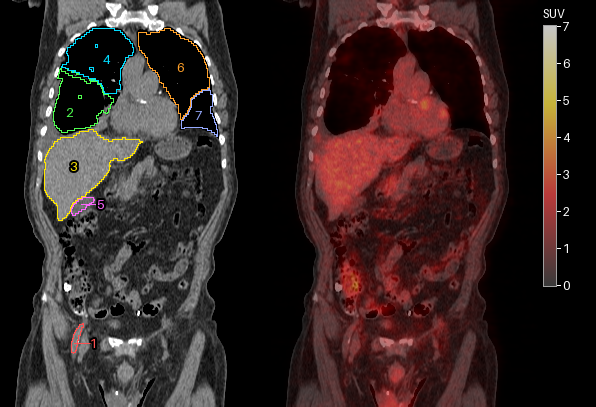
18F-FDG PET/CT, coronal reformat; left: CT; right: fused PET/CT.
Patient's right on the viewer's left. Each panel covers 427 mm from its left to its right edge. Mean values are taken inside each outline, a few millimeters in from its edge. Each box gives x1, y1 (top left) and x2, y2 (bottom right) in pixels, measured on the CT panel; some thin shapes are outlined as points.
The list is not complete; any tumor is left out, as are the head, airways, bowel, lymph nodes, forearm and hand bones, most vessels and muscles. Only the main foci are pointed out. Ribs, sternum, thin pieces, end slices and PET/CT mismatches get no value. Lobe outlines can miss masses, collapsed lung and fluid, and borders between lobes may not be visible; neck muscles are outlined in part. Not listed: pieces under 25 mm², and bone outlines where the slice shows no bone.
The plane lies in the middle of the trunk.
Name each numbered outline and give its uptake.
1: right external iliac or femoral artery
2: right lower lobe, SUVmean 0.4
3: liver, SUVmean 2.3
4: right upper lobe, SUVmean 0.6
5: gallbladder, SUVmean 1.6
6: left upper lobe, SUVmean 0.4
7: left lower lobe, SUVmean 0.2
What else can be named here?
Urinary bladder: x1=109 y1=323 x2=117 y2=325
Right middle lobe: x1=109 y1=94 x2=118 y2=98
Pancreas: x1=119 y1=156 x2=156 y2=200; SUVmean 1.3
Stomach: x1=154 y1=135 x2=191 y2=158; SUVmean 1.1
Myocardium: outline 149,96 165,96 171,99 177,107 177,115 179,116 177,118 177,127 167,136 150,136 141,127 140,111 143,105 146,107 144,115 149,128 155,131 163,131 169,128 173,121 170,105 165,100 147,102; SUVmean 1.8
Right atrium: x1=110 y1=92 x2=134 y2=134; SUVmean 1.6
Left ventricle: x1=145 y1=101 x2=172 y2=130; SUVmean 1.9
Right ventricle: x1=133 y1=105 x2=142 y2=132
Aorta: x1=122 y1=56 x2=144 y2=98; SUVmean 1.7
Left femoral vein: x1=163 y1=339 x2=165 y2=344
Right femoral vein: x1=79 y1=334 x2=87 y2=352
Main pulmonary artery: x1=141 y1=71 x2=158 y2=95; SUVmean 1.6
Right iliopsoas: x1=51 y1=306 x2=66 y2=335
Left pubic bone near the pubic tubercle: x1=137 y1=339 x2=140 y2=344 and x1=129 y1=339 x2=134 y2=342
Right pubic bone near the pubic tubercle: x1=109 y1=338 x2=121 y2=346
Right ilium: x1=43 y1=294 x2=45 y2=299
Left clavicle: x1=148 y1=6 x2=157 y2=16
Right clavicle: x1=106 y1=4 x2=119 y2=14; SUVmean 1.2
Sternum: x1=116 y1=9 x2=152 y2=27
Right ribs: x1=87 y1=23 x2=95 y2=29 and x1=70 y1=34 x2=80 y2=40 and x1=58 y1=49 x2=64 y2=55 and x1=54 y1=68 x2=58 y2=76 and x1=49 y1=88 x2=52 y2=98 and x1=46 y1=107 x2=50 y2=115 and x1=41 y1=126 x2=46 y2=136 and x1=38 y1=150 x2=41 y2=160
Left ribs: x1=157 y1=21 x2=162 y2=31 and x1=175 y1=28 x2=182 y2=35 and x1=194 y1=41 x2=200 y2=48 and x1=205 y1=56 x2=209 y2=67 and x1=210 y1=75 x2=212 y2=83 and x1=213 y1=94 x2=215 y2=104 and x1=214 y1=113 x2=219 y2=123 and x1=219 y1=135 x2=224 y2=143 and x1=222 y1=159 x2=224 y2=166